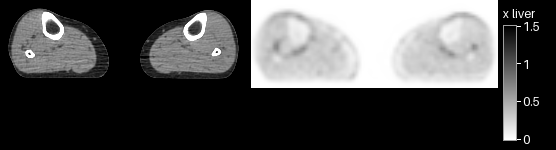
[18F]FDG PET/CT, transverse slice; left: CT; right: PET, darker meaning more uptake.
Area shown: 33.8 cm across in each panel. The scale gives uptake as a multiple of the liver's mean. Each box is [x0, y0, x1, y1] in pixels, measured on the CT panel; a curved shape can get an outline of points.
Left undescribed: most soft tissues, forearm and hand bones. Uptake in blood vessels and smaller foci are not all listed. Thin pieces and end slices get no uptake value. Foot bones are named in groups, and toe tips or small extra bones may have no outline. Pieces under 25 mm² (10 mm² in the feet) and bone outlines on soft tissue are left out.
The slice passes through the lower legs.
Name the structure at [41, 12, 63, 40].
Right tibia, mean uptake 0.2 times the liver's.
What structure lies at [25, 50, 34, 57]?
Right fibula.
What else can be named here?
Left tibia: [183, 13, 206, 40]; mean uptake 0.2 times the liver's
Left fibula: [212, 48, 220, 56]